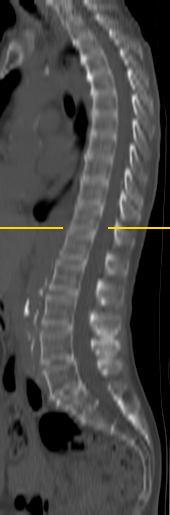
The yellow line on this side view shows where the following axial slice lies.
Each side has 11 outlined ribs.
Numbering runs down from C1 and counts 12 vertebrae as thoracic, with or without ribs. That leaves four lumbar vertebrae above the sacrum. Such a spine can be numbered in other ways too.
Level: T11.
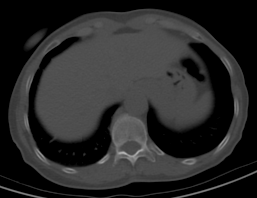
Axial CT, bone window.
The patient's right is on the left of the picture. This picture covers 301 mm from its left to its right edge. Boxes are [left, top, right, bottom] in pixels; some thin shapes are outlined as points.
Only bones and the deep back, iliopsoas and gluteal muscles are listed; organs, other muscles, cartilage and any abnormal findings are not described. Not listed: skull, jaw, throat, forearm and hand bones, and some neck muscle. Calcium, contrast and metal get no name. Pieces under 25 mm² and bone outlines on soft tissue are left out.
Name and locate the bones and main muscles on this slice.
| Structure | Location |
|---|---|
| T11 | [113, 116, 154, 164] |
| left rib 7 | [222, 57, 231, 72] |
| left rib 8 | [234, 99, 238, 115] |
| left rib 9 | [216, 135, 229, 151] |
| left rib 10 | [182, 159, 196, 164] |
| left rib 11 | [151, 146, 163, 154] |
| right rib 6 | [44, 44, 53, 53] |
| right rib 7 | [26, 75, 32, 91] |
| right rib 8 | [24, 114, 28, 131] |
| right rib 9 | [35, 148, 47, 163] |
| right rib 10 | [62, 168, 76, 173] |
| right rib 11 | [98, 155, 108, 163] |
| left paraspinal muscles | [137, 159, 181, 174] |
| right paraspinal muscles | [84, 162, 129, 180] |